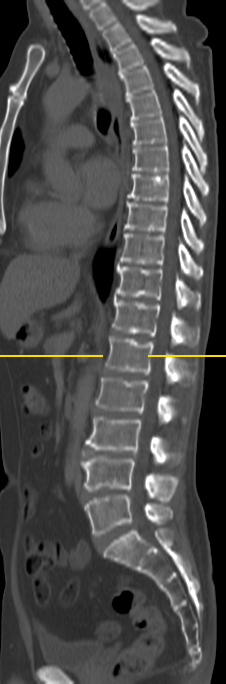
Sagittal CT along the spine; the yellow line, broken over the vertebra, marks the level of the next picture.
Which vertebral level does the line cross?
The line runs through the body of L1.
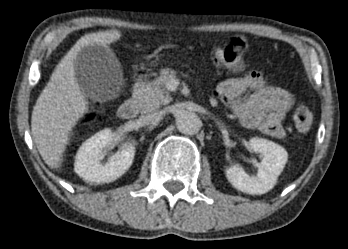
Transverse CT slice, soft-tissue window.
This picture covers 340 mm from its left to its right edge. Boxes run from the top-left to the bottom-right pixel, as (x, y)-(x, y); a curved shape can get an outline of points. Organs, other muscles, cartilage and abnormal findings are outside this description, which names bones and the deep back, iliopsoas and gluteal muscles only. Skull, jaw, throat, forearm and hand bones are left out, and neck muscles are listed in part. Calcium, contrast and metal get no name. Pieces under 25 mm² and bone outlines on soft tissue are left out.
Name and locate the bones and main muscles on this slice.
The L1 vertebra is at (131, 136)-(211, 206). Left 10th rib at (319, 123)-(324, 141). Left 11th rib at (282, 185)-(295, 195). Right 9th rib: (29, 60)-(39, 84). The right 10th rib is at (25, 131)-(31, 147). Right 11th rib at (60, 180)-(73, 192). Left deep back muscles: (175, 200)-(262, 230). Right deep back muscles: (78, 196)-(167, 227). Left psoas at (203, 166)-(210, 185). Right psoas at (140, 165)-(145, 179).